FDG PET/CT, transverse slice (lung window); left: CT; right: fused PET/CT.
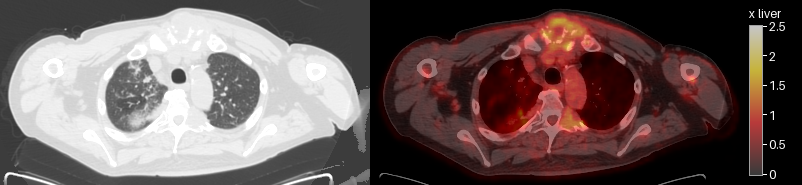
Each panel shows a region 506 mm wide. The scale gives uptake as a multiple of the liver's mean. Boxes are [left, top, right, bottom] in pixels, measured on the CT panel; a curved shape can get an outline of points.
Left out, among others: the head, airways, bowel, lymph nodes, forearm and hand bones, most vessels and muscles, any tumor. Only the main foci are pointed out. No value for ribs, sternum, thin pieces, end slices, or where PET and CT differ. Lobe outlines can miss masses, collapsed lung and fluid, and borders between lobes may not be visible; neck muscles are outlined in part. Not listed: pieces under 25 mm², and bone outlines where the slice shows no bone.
Chest.
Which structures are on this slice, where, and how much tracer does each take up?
| Structure | Location | Uptake |
|---|---|---|
| lower lobe of the left lung | [209, 122, 233, 128] | - |
| upper lobe of the left lung | [203, 54, 259, 126] | about 0.3 x liver |
| upper lobe of the right lung | [106, 60, 166, 130] | about 0.4 x liver |
| aorta | [192, 73, 209, 105] | about 0.9 x liver |
| left paraspinal muscles | [181, 131, 205, 149] | about 0.5 x liver |
| right paraspinal muscles | [150, 131, 174, 150] | about 0.5 x liver |
| left clavicle | [193, 30, 203, 49] | - |
| right clavicle | [149, 33, 166, 50] | about 0.6 x liver |
| left humerus | [306, 63, 325, 80] | about 0.4 x liver |
| right humerus | [43, 58, 62, 77] | about 0.5 x liver |
| left scapula | outline 269,124 273,124 275,126 275,132 259,138 251,150 247,154 244,154 244,152 251,147 264,128 | - |
| right scapula | outline 88,129 96,134 115,163 114,165 111,164 106,152 100,144 84,137 84,132 | about 0.4 x liver |
| sternum | [163, 33, 175, 43] and [183, 30, 192, 42] | - |
| vertebrae (parts of three levels) | [173, 90, 182, 91] and [165, 92, 188, 114] and outline 171,115 176,126 180,126 185,117 188,123 196,124 201,128 200,131 184,130 176,142 175,151 175,134 170,129 161,132 154,131 | about 0.6 x liver |
| right ribs | [127, 46, 146, 59] and [104, 69, 112, 80] and [98, 99, 105, 114] and [141, 112, 165, 136] and [106, 128, 133, 140] | - |
| left ribs | [209, 36, 226, 51] and [241, 53, 251, 64] and [261, 80, 266, 93] and [244, 107, 261, 130] and [204, 124, 214, 130] | - |
A focus of increased uptake lies in the chest, near the midline, at [177, 19, 199, 29]; up to 1.7 x liver. Focal uptake in the chest, near the midline, next to the sternum, at [169, 31, 176, 36]: up to 1.5 x liver.